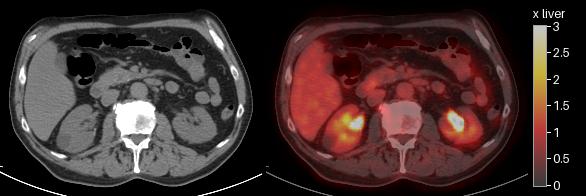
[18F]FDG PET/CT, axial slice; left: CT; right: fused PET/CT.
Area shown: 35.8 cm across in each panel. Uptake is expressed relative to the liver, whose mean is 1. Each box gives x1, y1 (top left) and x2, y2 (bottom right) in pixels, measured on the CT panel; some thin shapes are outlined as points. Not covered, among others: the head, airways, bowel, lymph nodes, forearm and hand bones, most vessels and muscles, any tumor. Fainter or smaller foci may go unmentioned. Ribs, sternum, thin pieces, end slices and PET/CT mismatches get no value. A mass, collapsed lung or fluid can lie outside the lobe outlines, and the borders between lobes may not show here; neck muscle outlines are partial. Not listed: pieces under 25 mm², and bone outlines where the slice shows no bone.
Abdominal level.
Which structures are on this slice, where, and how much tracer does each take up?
[{"structure": "gallbladder", "location": "x1=54 y1=53 x2=66 y2=72", "uptake": "mean uptake 0.7 times the liver's"}, {"structure": "left kidney", "location": "x1=173 y1=107 x2=216 y2=142", "uptake": "mean uptake 1.3 times the liver's"}, {"structure": "right kidney", "location": "x1=56 y1=104 x2=94 y2=152", "uptake": "mean uptake 1.3 times the liver's"}, {"structure": "liver", "location": "x1=24 y1=41 x2=75 y2=140", "uptake": "mean uptake on this slice 1.1 times the whole liver's mean"}, {"structure": "pancreas", "location": "x1=100 y1=66 x2=132 y2=85", "uptake": "mean uptake 0.7 times the liver's"}, {"structure": "aorta", "location": "x1=130 y1=83 x2=148 y2=98", "uptake": "mean uptake 0.8 times the liver's"}, {"structure": "inferior vena cava", "location": "x1=101 y1=89 x2=118 y2=105", "uptake": "mean uptake 0.8 times the liver's"}, {"structure": "left deep back muscles", "location": "x1=141 y1=147 x2=202 y2=175", "uptake": "mean uptake 0.3 times the liver's"}, {"structure": "right deep back muscles", "location": "x1=72 y1=150 x2=132 y2=176", "uptake": "mean uptake 0.3 times the liver's"}, {"structure": "left psoas", "location": "x1=157 y1=115 x2=171 y2=139", "uptake": "mean uptake 0.3 times the liver's"}, {"structure": "right psoas", "location": "x1=103 y1=115 x2=113 y2=140", "uptake": "mean uptake 0.2 times the liver's"}, {"structure": "vertebra", "location": "x1=116 y1=102 x2=154 y2=134 and outline 123,138 136,146 148,140 147,146 142,147 138,152 137,172 134,170 135,161 133,150 126,146", "uptake": "mean uptake 0.6 times the liver's"}, {"structure": "right ribs", "location": "x1=19 y1=71 x2=25 y2=84 and x1=22 y1=119 x2=28 y2=131 and x1=51 y1=152 x2=65 y2=158"}, {"structure": "left ribs", "location": "x1=231 y1=66 x2=238 y2=79 and x1=237 y1=105 x2=243 y2=117 and x1=217 y1=140 x2=227 y2=147"}]
On PET there is increased uptake at x1=182 y1=112 x2=197 y2=131, in or next to the left kidney (peak above 3 times the liver's mean, the top of the scale). On PET there is increased uptake at x1=77 y1=116 x2=97 y2=130, in or next to the right kidney (peak above 3 times the liver's mean, the top of the scale).